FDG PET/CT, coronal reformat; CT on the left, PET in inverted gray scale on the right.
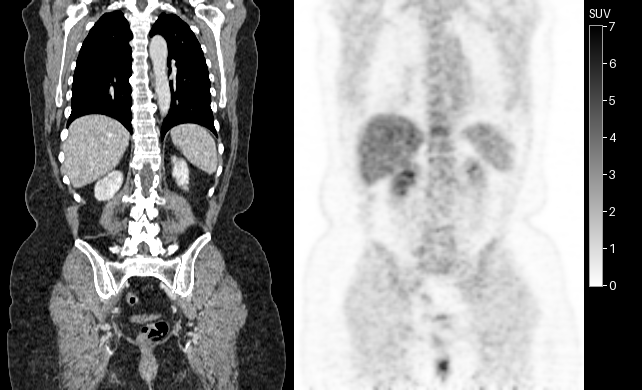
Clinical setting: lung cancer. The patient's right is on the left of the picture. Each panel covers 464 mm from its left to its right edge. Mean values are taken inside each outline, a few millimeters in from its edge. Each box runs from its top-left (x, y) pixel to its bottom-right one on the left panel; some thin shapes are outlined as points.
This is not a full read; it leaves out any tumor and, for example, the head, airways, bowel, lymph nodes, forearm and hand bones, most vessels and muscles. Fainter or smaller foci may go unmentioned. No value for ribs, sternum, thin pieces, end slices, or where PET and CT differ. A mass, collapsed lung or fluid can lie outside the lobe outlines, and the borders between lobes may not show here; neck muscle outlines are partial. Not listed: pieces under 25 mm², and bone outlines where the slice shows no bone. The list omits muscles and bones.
The plane lies in the back part of the trunk.
[{"structure": "left kidney", "location": "(170, 156) to (188, 190)", "uptake": "SUVmean about 3.0"}, {"structure": "right kidney", "location": "(93, 171) to (122, 200)", "uptake": "SUVmean about 3.8"}, {"structure": "liver", "location": "(63, 114) to (128, 186)", "uptake": "SUVmean about 3.2"}, {"structure": "left lower lobe", "location": "(161, 56) to (216, 138)", "uptake": "SUVmean about 0.6"}, {"structure": "right lower lobe", "location": "(67, 49) to (131, 132)", "uptake": "SUVmean about 0.6"}, {"structure": "left upper lobe", "location": "(149, 13) to (204, 59)", "uptake": "SUVmean about 0.5"}, {"structure": "right upper lobe", "location": "(76, 11) to (131, 63)", "uptake": "SUVmean about 0.5"}, {"structure": "spleen", "location": "(170, 124) to (216, 173)", "uptake": "SUVmean about 2.3"}, {"structure": "aorta", "location": "(149, 36) to (169, 117)", "uptake": "SUVmean about 2.1"}, {"structure": "pulmonary artery", "location": "(173, 64) to (175, 70)"}]
Increased uptake in or close to the right kidney lies at (109, 172) to (118, 177); peak SUV 5.7 in this picture.
There is increased uptake outside the named organs at (146, 362) to (151, 368) (peak SUV 5.6 in this picture).